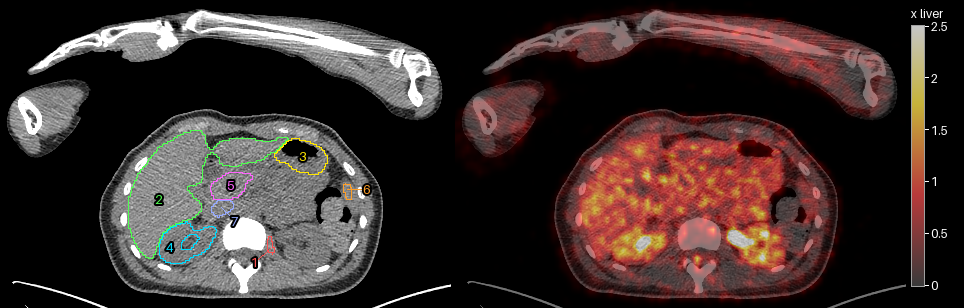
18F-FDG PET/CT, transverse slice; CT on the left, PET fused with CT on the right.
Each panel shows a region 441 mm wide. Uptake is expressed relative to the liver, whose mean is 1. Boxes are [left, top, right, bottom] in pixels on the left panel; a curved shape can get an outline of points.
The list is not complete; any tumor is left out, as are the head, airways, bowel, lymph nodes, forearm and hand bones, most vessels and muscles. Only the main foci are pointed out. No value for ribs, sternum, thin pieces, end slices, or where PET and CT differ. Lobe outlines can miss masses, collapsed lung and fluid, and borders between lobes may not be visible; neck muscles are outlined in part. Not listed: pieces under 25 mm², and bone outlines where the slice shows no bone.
The slice passes through the abdomen.
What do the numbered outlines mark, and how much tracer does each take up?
1: left psoas
2: liver, here 1.0 times the whole liver's mean
3: stomach, mean uptake 0.6 times the liver's
4: right kidney, mean uptake 1.4 times the liver's
5: pancreas, mean uptake 1.0 times the liver's
6: spleen
7: inferior vena cava, mean uptake 1.0 times the liver's
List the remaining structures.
Gallbladder: [188, 186, 195, 191]
Left kidney: [285, 224, 330, 265]; mean uptake 1.5 times the liver's
Aorta: [245, 201, 259, 217]
Left deep back muscles: [252, 264, 309, 290]; mean uptake 0.2 times the liver's
Right deep back muscles: [176, 264, 237, 289]; mean uptake 0.1 times the liver's
Right psoas: [213, 239, 221, 254]
Left humerus: [403, 54, 430, 106]; mean uptake 0.3 times the liver's
Right humerus: [18, 97, 41, 134]; mean uptake 0.3 times the liver's
Vertebra: [222, 218, 264, 249] and [233, 264, 257, 292]
Right ribs: [135, 158, 146, 170] and [124, 184, 129, 193] and [121, 213, 126, 224] and [131, 245, 140, 257] and [158, 264, 171, 269]
Left ribs: [344, 162, 354, 175] and [358, 187, 364, 197] and [361, 216, 366, 227] and [350, 241, 357, 250] and [316, 265, 328, 270]
On PET there is increased uptake at [273, 229, 299, 247], [304, 253, 309, 261] and [306, 231, 313, 238], in or next to the left kidney (highest among them: peak over 2.5 x liver, where the scale ends). On PET there is increased uptake at [180, 236, 195, 252], in or next to the right kidney (peak over 2.5 x liver, where the scale ends).